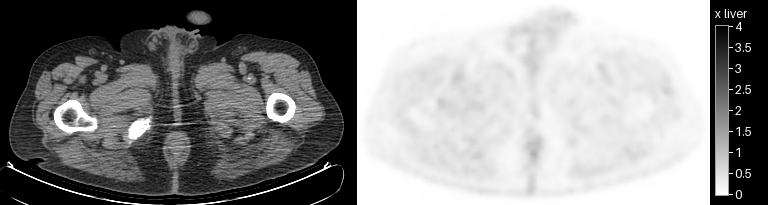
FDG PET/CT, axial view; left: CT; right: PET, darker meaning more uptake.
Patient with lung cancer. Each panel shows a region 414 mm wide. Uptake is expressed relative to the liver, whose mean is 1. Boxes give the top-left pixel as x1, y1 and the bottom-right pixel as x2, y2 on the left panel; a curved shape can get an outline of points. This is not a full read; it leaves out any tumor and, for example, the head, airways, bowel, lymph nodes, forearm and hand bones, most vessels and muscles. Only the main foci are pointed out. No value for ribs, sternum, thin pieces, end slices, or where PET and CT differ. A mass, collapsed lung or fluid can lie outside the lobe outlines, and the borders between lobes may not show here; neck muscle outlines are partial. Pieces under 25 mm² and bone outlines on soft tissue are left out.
The slice passes through the pelvis.
The left gluteus maximus is at x1=215 y1=133 x2=294 y2=178, mean uptake 0.4 times the liver's. The right gluteus maximus is at x1=53 y1=141 x2=141 y2=180, mean uptake 0.5 times the liver's. Right ischium at x1=128 y1=118 x2=149 y2=140. Left femur, x1=266 y1=93 x2=295 y2=122, mean uptake 0.2 times the liver's. The right femur is at x1=54 y1=99 x2=96 y2=132, mean uptake 0.3 times the liver's.